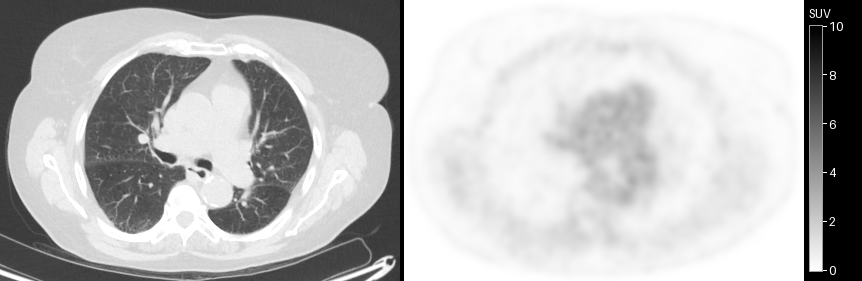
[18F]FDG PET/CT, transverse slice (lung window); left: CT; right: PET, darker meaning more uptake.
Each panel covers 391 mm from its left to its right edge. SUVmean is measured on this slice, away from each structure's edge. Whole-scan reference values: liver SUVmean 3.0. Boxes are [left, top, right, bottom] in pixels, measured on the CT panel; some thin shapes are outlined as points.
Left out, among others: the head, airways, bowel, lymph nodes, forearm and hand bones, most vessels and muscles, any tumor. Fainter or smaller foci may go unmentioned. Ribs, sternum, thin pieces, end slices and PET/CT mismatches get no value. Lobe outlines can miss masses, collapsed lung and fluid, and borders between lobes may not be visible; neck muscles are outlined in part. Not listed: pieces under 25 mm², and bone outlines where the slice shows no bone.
The slice passes through the chest.
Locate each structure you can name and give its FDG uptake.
On this slice:
- Lower lobe of the left lung: [208, 183, 291, 234]; mean SUV 0.6, well below the liver
- Lower lobe of the right lung: [84, 160, 184, 233]; mean SUV 0.5, well below the liver
- Upper lobe of the left lung: [232, 60, 312, 189]; mean SUV 0.6, well below the liver
- Upper lobe of the right lung: [84, 52, 211, 165]; mean SUV 0.5, well below the liver
- Aorta: [178, 92, 211, 123] and [202, 177, 232, 206]; mean SUV 2.4, below the liver
- Pulmonary artery: [162, 86, 248, 183]; mean SUV 2.5, below the liver
- Left paraspinal muscles: [189, 234, 217, 251]; mean SUV 1.1
- Right paraspinal muscles: [150, 234, 180, 252]; mean SUV 1.3
- Left scapula: outline 338,170 345,171 346,175 329,189 323,204 299,224 295,233 287,234 322,201 334,173
- Right scapula: outline 45,155 50,155 55,160 66,191 81,206 85,215 73,205 65,194 58,174 44,163
- Sternum: [187, 42, 227, 54]
- Vertebrae (parts of two levels): [169, 186, 200, 209] and outline 172,208 194,209 198,219 212,231 217,240 211,240 197,228 187,229 195,216 189,209 181,209 174,219 182,230 170,231 153,242 152,238 171,220 and [180, 230, 192, 243]
- Right ribs: [100, 56, 132, 88] and [76, 115, 85, 143] and [75, 166, 85, 196] and outline 167,205 168,219 148,240 119,239 109,235 100,224 126,234 143,233 159,222
- Left ribs: [277, 69, 306, 107] and [313, 129, 320, 157] and [302, 169, 314, 194] and outline 203,206 215,226 235,237 257,233 284,214 289,214 266,237 227,240 219,238 202,220 199,212